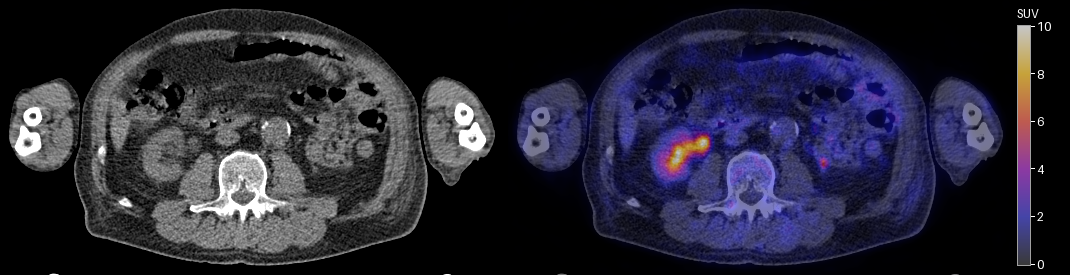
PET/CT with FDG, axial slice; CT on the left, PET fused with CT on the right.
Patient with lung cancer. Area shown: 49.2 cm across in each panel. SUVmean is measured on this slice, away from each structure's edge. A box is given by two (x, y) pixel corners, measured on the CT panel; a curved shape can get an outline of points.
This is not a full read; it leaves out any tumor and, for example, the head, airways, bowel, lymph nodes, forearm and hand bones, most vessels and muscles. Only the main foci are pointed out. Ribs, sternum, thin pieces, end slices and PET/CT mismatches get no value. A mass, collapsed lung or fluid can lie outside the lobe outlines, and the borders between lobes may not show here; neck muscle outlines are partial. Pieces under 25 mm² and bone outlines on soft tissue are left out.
Abdominal level.
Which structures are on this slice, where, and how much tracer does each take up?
Right kidney (143, 129)-(180, 180): SUVmean 3.7. The liver is at (111, 98)-(130, 149), SUVmean 1.6. Aorta, (260, 117)-(290, 143), SUVmean 1.5. Inferior vena cava (215, 129)-(239, 145): SUVmean 1.6. Left deep back muscles (249, 207)-(322, 251): SUVmean 1.4. Right deep back muscles, (161, 215)-(237, 248), SUVmean 1.2. Left psoas (272, 152)-(302, 194): SUVmean 1.0. Right psoas (180, 155)-(213, 197): SUVmean 1.1. Vertebrae (parts of two levels) (191, 152)-(285, 219) and (254, 209)-(259, 216): SUVmean 1.9. Right rib at (120, 198)-(130, 205).
Increased uptake in or close to the right kidney lies at (153, 134)-(202, 174); peak above SUV 10, the top of the scale.
Further areas of uptake in the abdomen or pelvis: (313, 159)-(317, 166); peak SUV 5.6 in this picture.